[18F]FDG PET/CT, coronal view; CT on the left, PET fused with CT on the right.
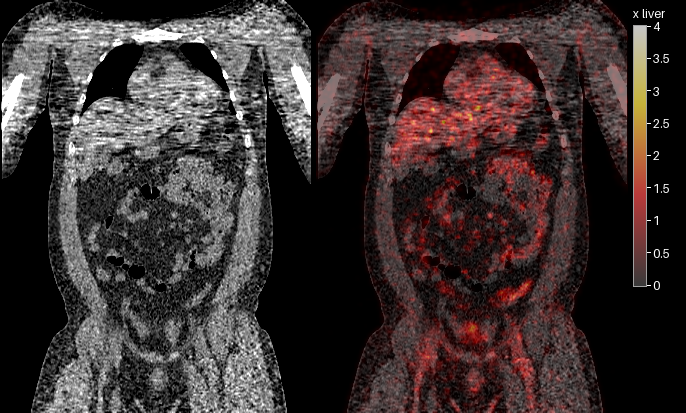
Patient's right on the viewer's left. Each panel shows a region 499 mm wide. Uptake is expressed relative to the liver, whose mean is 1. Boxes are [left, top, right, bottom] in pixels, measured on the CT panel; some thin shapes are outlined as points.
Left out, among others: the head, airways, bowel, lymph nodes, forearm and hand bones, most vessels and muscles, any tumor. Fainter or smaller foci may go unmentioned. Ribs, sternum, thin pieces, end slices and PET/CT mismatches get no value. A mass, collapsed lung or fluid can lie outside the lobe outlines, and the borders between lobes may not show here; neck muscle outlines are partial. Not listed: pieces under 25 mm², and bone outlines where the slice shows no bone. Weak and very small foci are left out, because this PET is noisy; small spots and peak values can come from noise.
The plane lies in the front part of the trunk.
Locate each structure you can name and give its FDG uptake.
| Structure | Location | Uptake |
|---|---|---|
| gallbladder | [91, 148, 108, 170] | mean uptake 0.5 times the liver's |
| liver | [76, 98, 182, 181] | mean uptake on this slice 0.9 times the whole liver's mean |
| right middle lobe | [83, 72, 131, 110] | mean uptake 0.2 times the liver's |
| left upper lobe | outline 183,45 203,45 209,51 209,55 219,66 221,77 228,91 224,91 215,81 203,74 185,58 180,50 and [229, 103, 235, 113] | mean uptake 0.2 times the liver's |
| right upper lobe | [95, 47, 142, 71] | mean uptake 0.2 times the liver's |
| stomach | [175, 120, 200, 143] and [135, 142, 160, 160] | mean uptake 0.6 times the liver's |
| myocardium | [173, 73, 217, 115] | mean uptake 0.5 times the liver's |
| right atrium | [127, 66, 150, 99] | mean uptake 0.7 times the liver's |
| left ventricle | [185, 79, 211, 110] | mean uptake 0.7 times the liver's |
| right ventricle | [143, 59, 189, 112] | mean uptake 0.9 times the liver's |
| left external iliac or femoral artery | [196, 327, 208, 355] | - |
| right external iliac or femoral artery | [110, 328, 118, 348] | - |
| right femoral artery | [103, 354, 107, 361] | - |
| left external iliac or femoral vein | [194, 340, 203, 359] | - |
| right external iliac or femoral vein | [110, 337, 121, 361] | mean uptake 0.8 times the liver's |
| pulmonary artery | [163, 56, 173, 59] | - |
| left iliopsoas | [207, 303, 229, 361] | mean uptake 0.2 times the liver's |
| right iliopsoas | [88, 318, 109, 359] | mean uptake 0.2 times the liver's |
| left pubic bone near the pubic tubercle | [172, 354, 175, 356] | - |
| left humerus | [291, 64, 310, 110] | mean uptake 0.4 times the liver's |
| right humerus | [1, 73, 22, 126] | mean uptake 0.2 times the liver's |
| sternum | [138, 28, 177, 41] | - |
| right ribs | [112, 40, 120, 46] and [99, 53, 105, 61] and [87, 73, 91, 80] and [80, 94, 84, 103] and [73, 116, 78, 123] and [69, 142, 73, 153] | - |
| left ribs | [195, 37, 203, 41] and [211, 51, 215, 58] and [222, 70, 227, 78] and [230, 92, 234, 100] and [236, 111, 241, 118] and [246, 135, 249, 145] | - |
There is also increased uptake at [154, 325, 157, 330] (peak uptake 2.3 times the liver's mean).